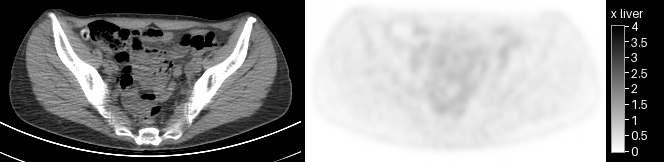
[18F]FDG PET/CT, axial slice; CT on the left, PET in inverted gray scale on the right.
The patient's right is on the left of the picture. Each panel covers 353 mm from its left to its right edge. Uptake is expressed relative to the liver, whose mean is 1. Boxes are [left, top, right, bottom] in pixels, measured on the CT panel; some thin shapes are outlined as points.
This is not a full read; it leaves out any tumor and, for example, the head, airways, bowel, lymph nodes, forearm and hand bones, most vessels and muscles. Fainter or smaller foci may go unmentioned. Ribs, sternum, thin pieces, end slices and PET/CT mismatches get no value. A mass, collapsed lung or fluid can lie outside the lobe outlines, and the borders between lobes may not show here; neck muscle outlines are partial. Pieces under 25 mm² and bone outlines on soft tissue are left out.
Pelvis.
On this slice:
Left iliac artery: [195, 57, 201, 62]
Right iliac artery: [103, 59, 108, 65]
Left iliac vein: [190, 62, 200, 72]
Right iliac vein: [104, 65, 113, 73]
Left gluteus maximus: outline 257,92 262,97 252,112 195,135 185,135 188,129 215,110; mean uptake 0.3 times the liver's
Right gluteus maximus: outline 35,87 86,111 104,122 114,134 106,135 52,112 39,101; mean uptake 0.3 times the liver's
Left gluteus medius: outline 264,37 269,41 273,53 274,65 270,79 264,86 248,94 217,103 233,82 257,64; mean uptake 0.3 times the liver's
Right gluteus medius: outline 34,34 39,35 46,62 83,97 82,102 68,99 34,82 27,61 28,43; mean uptake 0.3 times the liver's
Left gluteus minimus: outline 254,28 262,33 257,58 246,72 226,84 226,78 246,58 250,33; mean uptake 0.2 times the liver's
Right gluteus minimus: outline 45,24 49,26 53,48 74,76 76,86 58,71 45,54 41,41; mean uptake 0.3 times the liver's
Left iliopsoas: outline 241,24 242,33 230,55 217,65 207,67 205,58 223,47; mean uptake 0.3 times the liver's
Right iliopsoas: [65, 29, 102, 67]; mean uptake 0.3 times the liver's
Left ilium: outline 249,17 255,20 251,25 242,62 222,81 190,122 188,104 194,94 196,82 208,69 222,63 234,52; mean uptake 0.4 times the liver's
Right ilium: outline 50,13 56,18 72,51 100,77 104,91 103,112 89,101 76,76 59,56; mean uptake 0.5 times the liver's
Sacrum: outline 185,117 187,122 181,126 181,133 177,138 166,137 157,144 138,143 129,135 117,134 112,123 113,120 135,136 146,128 154,128 162,135 166,129; mean uptake 0.3 times the liver's